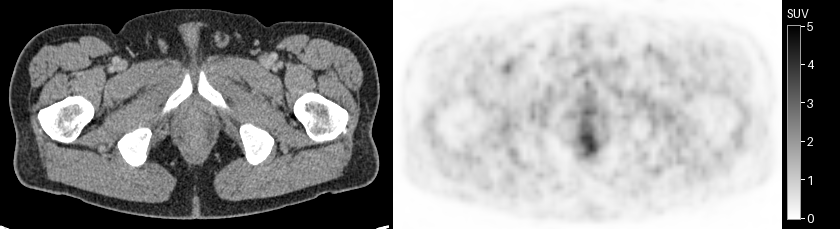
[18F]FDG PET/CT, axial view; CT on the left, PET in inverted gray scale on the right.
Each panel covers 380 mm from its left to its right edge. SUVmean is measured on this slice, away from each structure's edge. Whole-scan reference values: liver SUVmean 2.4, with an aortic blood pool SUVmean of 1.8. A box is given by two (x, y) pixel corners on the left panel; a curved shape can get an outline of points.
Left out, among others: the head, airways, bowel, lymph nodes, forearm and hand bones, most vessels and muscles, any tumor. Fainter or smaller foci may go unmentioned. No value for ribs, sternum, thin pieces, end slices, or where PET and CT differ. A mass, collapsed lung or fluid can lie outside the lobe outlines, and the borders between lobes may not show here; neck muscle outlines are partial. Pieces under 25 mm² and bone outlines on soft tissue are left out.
Pelvic level.
[{"structure": "left gluteus maximus", "location": "(218, 145)-(348, 200)", "uptake": "SUVmean 0.8"}, {"structure": "right gluteus maximus", "location": "(42, 145)-(172, 200)", "uptake": "SUVmean 0.8"}, {"structure": "left iliopsoas", "location": "(286, 65)-(312, 92)", "uptake": "SUVmean 0.9"}, {"structure": "right iliopsoas", "location": "(75, 68)-(104, 95)", "uptake": "SUVmean 0.8"}, {"structure": "left ischium", "location": "(239, 124)-(272, 164)", "uptake": "SUVmean 0.7"}, {"structure": "left pubic bone", "location": "outline (201, 71) (225, 102) (228, 107) (226, 112) (213, 106) (199, 92)", "uptake": "SUVmean 0.9"}, {"structure": "right ischium", "location": "(118, 128)-(151, 166)", "uptake": "SUVmean 0.7"}, {"structure": "right pubic bone", "location": "outline (187, 74) (191, 92) (177, 106) (162, 113) (170, 96) (181, 86)", "uptake": "SUVmean 1.0"}, {"structure": "left femur", "location": "(293, 92)-(348, 141)", "uptake": "SUVmean 0.5"}, {"structure": "right femur", "location": "(38, 96)-(94, 142)", "uptake": "SUVmean 0.5"}]